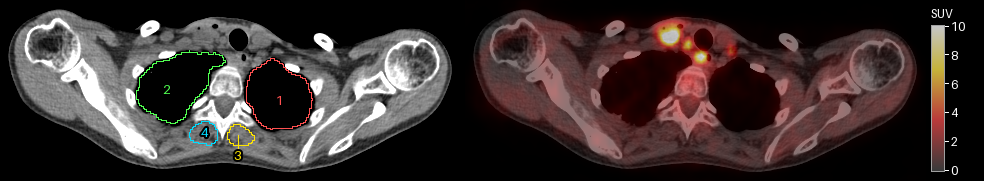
18F-FDG PET/CT, axial view; left: CT; right: fused PET/CT.
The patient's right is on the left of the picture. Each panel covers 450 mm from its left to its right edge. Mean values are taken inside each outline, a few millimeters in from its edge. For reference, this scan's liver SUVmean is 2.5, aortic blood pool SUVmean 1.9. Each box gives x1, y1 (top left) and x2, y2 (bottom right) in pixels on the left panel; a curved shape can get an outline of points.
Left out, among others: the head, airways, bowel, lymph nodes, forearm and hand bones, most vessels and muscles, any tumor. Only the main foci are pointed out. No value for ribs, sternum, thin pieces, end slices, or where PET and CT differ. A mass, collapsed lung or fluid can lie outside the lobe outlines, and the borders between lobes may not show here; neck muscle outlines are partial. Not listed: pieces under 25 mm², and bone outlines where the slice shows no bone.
The slice passes through the thoracic inlet.
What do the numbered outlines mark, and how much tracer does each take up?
1: left upper lobe, SUVmean 0.5, well below the liver
2: right upper lobe, SUVmean 0.8, well below the liver
3: left deep back muscles, SUVmean 1.1
4: right deep back muscles, SUVmean 0.9
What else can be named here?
Left thyroid lobe: x1=242 y1=28 x2=250 y2=36
Right thyroid lobe: x1=222 y1=25 x2=235 y2=40
Left clavicle: x1=314 y1=33 x2=332 y2=51
Right clavicle: x1=141 y1=21 x2=159 y2=36
Left humerus: x1=384 y1=39 x2=439 y2=90; SUVmean 0.5
Right humerus: x1=25 y1=19 x2=80 y2=72; SUVmean 0.7
Left scapula: x1=354 y1=71 x2=396 y2=100 and outline 374,100 381,103 385,111 359,127 358,133 351,137 345,148 328,154 335,143 353,130 349,119 362,121 371,113 and outline 349,107 351,108 316,135 304,162 301,163 299,157 302,149 317,126 333,113; SUVmean 1.3
Right scapula: outline 80,58 98,74 109,98 107,105 120,112 137,132 143,130 146,133 155,152 153,158 129,150 111,122 103,120 103,114 86,100 79,83 61,78; SUVmean 1.2
Vertebrae (parts of two levels): x1=210 y1=70 x2=242 y2=96 and outline 209,101 221,118 228,117 233,106 239,103 240,111 248,115 254,125 235,120 221,136 211,120 195,122 193,114; SUVmean 2.6
Right ribs: x1=160 y1=52 x2=174 y2=57 and x1=133 y1=66 x2=143 y2=77 and x1=127 y1=89 x2=135 y2=106 and x1=193 y1=96 x2=207 y2=108
Left ribs: x1=284 y1=64 x2=299 y2=71 and x1=310 y1=80 x2=322 y2=94 and x1=242 y1=101 x2=250 y2=111 and x1=310 y1=109 x2=323 y2=126
A focus of increased uptake lies in the lower neck or upper chest, right of the midline, at x1=191 y1=21 x2=217 y2=47; peak above SUV 10, the top of the scale. Focal uptake in the lower neck or upper chest, near the midline, at x1=228 y1=49 x2=243 y2=64: peak above SUV 10, the top of the scale. A focus of increased uptake lies in the lower neck or upper chest, near the midline, next to the right upper lobe, at x1=217 y1=38 x2=228 y2=51; peak SUV 8.6 in this picture. There is a focus of increased uptake in the lower neck or upper chest, left of the midline (peak SUV 4.9 in this picture), at x1=263 y1=45 x2=269 y2=54.